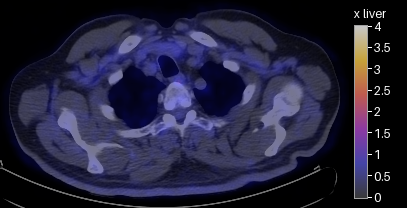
FDG PET/CT, axial view; fused image.
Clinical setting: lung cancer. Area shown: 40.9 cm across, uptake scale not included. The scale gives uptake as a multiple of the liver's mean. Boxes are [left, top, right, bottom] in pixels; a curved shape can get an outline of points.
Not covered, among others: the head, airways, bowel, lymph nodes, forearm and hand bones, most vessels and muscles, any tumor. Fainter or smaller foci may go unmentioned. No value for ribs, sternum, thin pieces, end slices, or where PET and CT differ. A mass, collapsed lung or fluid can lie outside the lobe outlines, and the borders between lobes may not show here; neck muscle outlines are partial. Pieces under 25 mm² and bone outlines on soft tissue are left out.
The slice passes through the thoracic inlet.
Upper lobe of the left lung, [195, 63, 244, 115], about 0.2 x liver. Upper lobe of the right lung, [109, 68, 163, 127], about 0.3 x liver. Left lobe of the thyroid: [176, 40, 185, 47]. Left paraspinal muscles, [186, 125, 210, 150], about 0.4 x liver. Right paraspinal muscles [151, 129, 178, 155]: about 0.4 x liver. The left clavicle is at [192, 33, 217, 47]. Right clavicle: [119, 36, 138, 54]. Left humerus at [277, 82, 302, 110]. Left scapula [261, 95, 296, 155]: about 0.3 x liver. Right scapula, outline 64,107 74,114 79,132 85,141 90,144 104,142 117,145 105,146 97,154 102,167 100,172 88,170 86,152 75,142 71,133 58,124 57,120, about 0.4 x liver. Vertebrae (parts of three levels) [168, 83, 182, 89] and [164, 88, 190, 109] and [185, 111, 194, 123] and [152, 114, 174, 134] and [193, 118, 211, 129] and [180, 125, 184, 133]: about 0.7 x liver. The right ribs are at [109, 71, 121, 84] and [159, 95, 162, 100] and [102, 105, 114, 119] and [119, 125, 152, 137]. Left ribs: [224, 61, 237, 71] and [241, 85, 253, 104].